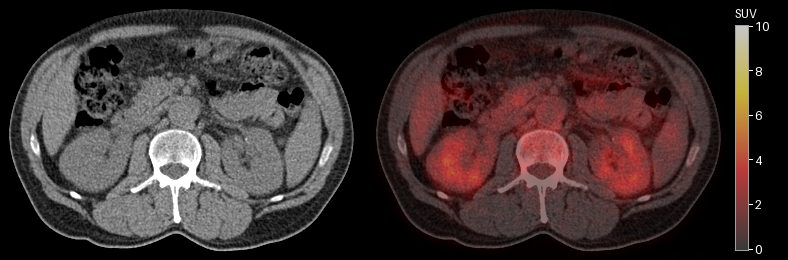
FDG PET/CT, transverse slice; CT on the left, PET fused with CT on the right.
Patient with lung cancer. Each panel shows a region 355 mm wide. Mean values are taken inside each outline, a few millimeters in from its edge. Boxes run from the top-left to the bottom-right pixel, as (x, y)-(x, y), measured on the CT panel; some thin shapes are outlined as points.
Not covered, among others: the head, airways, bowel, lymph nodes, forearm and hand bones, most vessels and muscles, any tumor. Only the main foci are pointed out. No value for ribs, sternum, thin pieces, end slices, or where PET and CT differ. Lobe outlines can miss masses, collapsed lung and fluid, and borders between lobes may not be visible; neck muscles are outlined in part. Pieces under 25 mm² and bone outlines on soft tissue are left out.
Abdomen.
On this slice:
- Left kidney: (223, 128)-(282, 193); mean SUV 3.0
- Right kidney: (60, 128)-(128, 190); mean SUV 2.8
- Liver: (41, 57)-(77, 155); mean SUV 1.6
- Pancreas: (134, 77)-(171, 107); mean SUV 1.9
- Spleen: (285, 102)-(321, 185); mean SUV 1.4
- Stomach with its contents: (200, 45)-(205, 50)
- Aorta: (168, 102)-(196, 125); mean SUV 1.9
- IVC: (138, 108)-(154, 121)
- Left paraspinal muscles: (181, 189)-(247, 235); mean SUV 0.5
- Right paraspinal muscles: (97, 191)-(171, 233); mean SUV 0.5
- Left psoas muscle: (203, 139)-(220, 175); mean SUV 0.9
- Right psoas muscle: (131, 139)-(145, 175); mean SUV 0.6
- Vertebra: outline (168, 129) (187, 131) (194, 136) (200, 148) (194, 175) (219, 186) (197, 181) (191, 181) (188, 187) (180, 185) (176, 197) (177, 222) (170, 185) (160, 185) (157, 179) (152, 179) (139, 190) (131, 190) (154, 175) (149, 145) (157, 134); mean SUV 2.5
- Right ribs: (31, 136)-(39, 153) and (71, 191)-(79, 198)
- Left ribs: (320, 148)-(331, 162) and (272, 196)-(282, 199)
Increased uptake in or close to the right kidney lies at (76, 157)-(83, 166) and (81, 170)-(86, 174); highest among them: SUV up to 4.7 here.